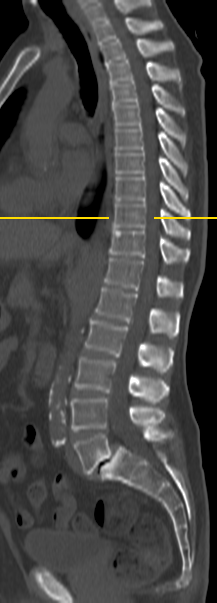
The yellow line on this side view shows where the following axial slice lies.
The line runs through the body of T10.
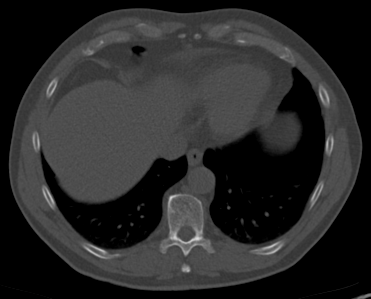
Axial CT, bone window.
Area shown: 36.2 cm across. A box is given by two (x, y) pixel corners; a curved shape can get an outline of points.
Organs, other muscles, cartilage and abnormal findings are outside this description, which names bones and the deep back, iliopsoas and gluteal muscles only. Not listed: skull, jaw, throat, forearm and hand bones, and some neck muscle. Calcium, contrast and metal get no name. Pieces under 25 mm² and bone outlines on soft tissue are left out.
Anatomy:
Part of T9: (181, 263)-(190, 271)
T10: (160, 194)-(214, 255)
Left rib 6: (280, 48)-(293, 62)
Left rib 7: (318, 85)-(328, 107)
Left rib 8: (326, 135)-(333, 154)
Left rib 9: (309, 182)-(322, 210)
Left rib 10: (249, 242)-(282, 255)
Right rib 6: (83, 48)-(93, 54)
Right rib 7: (46, 79)-(56, 98)
Right rib 8: (32, 132)-(39, 151)
Right rib 9: (43, 186)-(56, 210)
Right rib 10: (83, 243)-(120, 258)
Left paraspinal muscles: (191, 248)-(248, 273)
Right paraspinal muscles: (126, 248)-(180, 273)